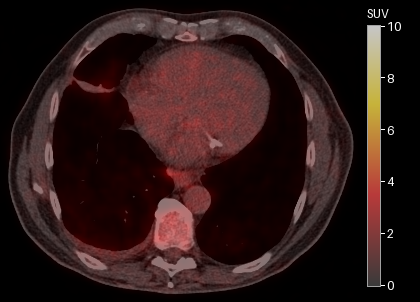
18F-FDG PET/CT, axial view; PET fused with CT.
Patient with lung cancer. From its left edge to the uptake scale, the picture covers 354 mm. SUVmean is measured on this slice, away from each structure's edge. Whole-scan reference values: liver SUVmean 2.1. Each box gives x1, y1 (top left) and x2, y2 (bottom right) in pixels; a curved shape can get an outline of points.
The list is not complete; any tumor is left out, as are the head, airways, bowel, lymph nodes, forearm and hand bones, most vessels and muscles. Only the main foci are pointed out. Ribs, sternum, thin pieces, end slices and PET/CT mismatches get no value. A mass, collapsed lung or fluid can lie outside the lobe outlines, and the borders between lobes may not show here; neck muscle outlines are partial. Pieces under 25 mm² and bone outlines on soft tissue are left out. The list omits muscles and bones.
Chest.
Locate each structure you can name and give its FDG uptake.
| Structure | Location | Uptake |
|---|---|---|
| left lower lobe | x1=197 y1=131 x2=305 y2=264 | SUVmean about 0.5, well below the liver |
| right lower lobe | x1=52 y1=86 x2=173 y2=249 | SUVmean about 0.6, well below the liver |
| right middle lobe | x1=74 y1=34 x2=155 y2=88 | SUVmean about 0.6, well below the liver |
| left upper lobe | outline 231,35 253,38 284,66 301,95 305,131 283,130 254,139 268,120 273,88 248,46 232,42 228,39 | SUVmean about 0.3, well below the liver |
| myocardium | outline 240,65 256,66 264,72 270,85 270,104 264,122 247,144 235,151 219,153 216,148 238,137 256,116 262,97 259,80 250,73 237,74 197,108 190,120 186,116 186,106 212,78 | SUVmean about 1.3, below the liver |
| left atrium | x1=166 y1=125 x2=211 y2=164 | SUVmean about 1.6, below the liver |
| right atrium | x1=126 y1=75 x2=184 y2=144 | SUVmean about 1.6, below the liver |
| left ventricle | x1=189 y1=74 x2=261 y2=147 | SUVmean about 1.5, below the liver |
| right ventricle | x1=156 y1=46 x2=244 y2=108 | SUVmean about 1.6, below the liver |
| aorta | x1=183 y1=186 x2=210 y2=213 | SUVmean about 1.8, similar to the liver |